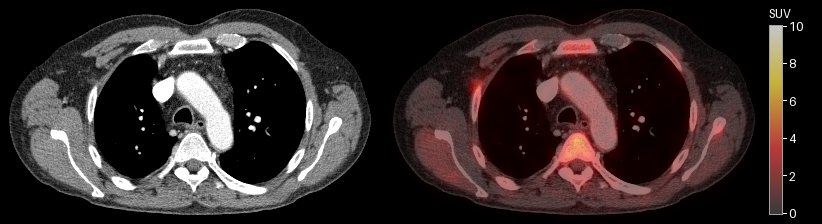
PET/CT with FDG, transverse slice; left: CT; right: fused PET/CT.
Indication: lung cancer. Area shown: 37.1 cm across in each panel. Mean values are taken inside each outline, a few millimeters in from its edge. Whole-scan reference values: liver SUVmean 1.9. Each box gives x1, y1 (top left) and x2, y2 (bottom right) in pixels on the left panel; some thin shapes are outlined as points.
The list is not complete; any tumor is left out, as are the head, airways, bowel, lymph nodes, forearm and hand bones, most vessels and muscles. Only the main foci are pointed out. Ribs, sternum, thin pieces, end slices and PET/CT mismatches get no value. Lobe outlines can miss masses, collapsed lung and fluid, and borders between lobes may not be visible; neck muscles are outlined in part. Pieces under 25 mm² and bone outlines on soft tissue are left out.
The slice passes through the chest.
| Structure | Location | Uptake |
|---|---|---|
| left lower lobe | x1=221 y1=151 x2=292 y2=182 | SUVmean 0.5, well below the liver |
| left upper lobe | x1=222 y1=41 x2=304 y2=153 | SUVmean 0.4, well below the liver |
| right upper lobe | x1=94 y1=55 x2=175 y2=177 | SUVmean 0.5, well below the liver |
| aorta | x1=178 y1=72 x2=232 y2=150 | SUVmean 1.6, below the liver |
| left deep back muscles | x1=198 y1=182 x2=232 y2=202 | SUVmean 1.2 |
| right deep back muscles | x1=156 y1=180 x2=189 y2=202 | SUVmean 1.0 |
| left scapula | outline 334,117 341,120 339,127 327,137 317,161 301,179 298,179 300,173 317,157 329,122 | - |
| right scapula | outline 52,130 61,130 65,133 74,163 102,193 102,196 92,194 93,188 74,168 66,145 51,135 | - |
| sternum | x1=170 y1=38 x2=213 y2=54 | - |
| vertebrae (parts of two levels) | x1=175 y1=134 x2=210 y2=161 and x1=178 y1=168 x2=187 y2=171 and x1=198 y1=168 x2=207 y2=173 and x1=175 y1=171 x2=207 y2=190 | no mean, as the focus overlaps it |
| right ribs | x1=133 y1=45 x2=146 y2=54 and x1=88 y1=88 x2=95 y2=120 and x1=90 y1=146 x2=100 y2=167 and x1=158 y1=157 x2=175 y2=178 and x1=113 y1=177 x2=135 y2=190 | - |
| left ribs | x1=275 y1=45 x2=297 y2=70 and x1=305 y1=101 x2=312 y2=130 and x1=287 y1=151 x2=303 y2=171 and outline 212,155 217,166 226,174 242,183 264,190 260,193 247,193 229,187 209,166 | - |
There is a focus of increased uptake in the spine (peak SUV 5.4 in this picture), at x1=181 y1=131 x2=209 y2=157. A focus of increased uptake lies in the chest, right of the midline, next to a right rib, at x1=87 y1=80 x2=97 y2=95; peak SUV 4.3 in this picture. Focal uptake in the chest, near the midline, next to the spine and a right rib, at x1=174 y1=155 x2=185 y2=166: peak SUV 3.4 in this picture. Focal uptake in the chest, near the midline, next to the spine and a left rib, at x1=187 y1=155 x2=210 y2=166: peak SUV 3.3 in this picture. At the edge of a vertebra, degenerative change or muscle can take up FDG; infection, inflammation or a tumor can look the same.